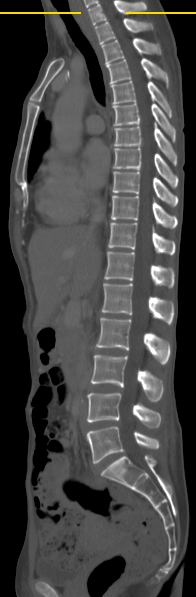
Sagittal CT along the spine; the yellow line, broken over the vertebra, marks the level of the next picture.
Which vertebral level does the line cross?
The slice is at T1.
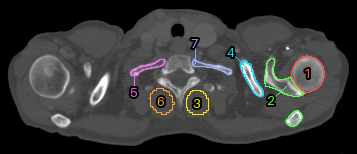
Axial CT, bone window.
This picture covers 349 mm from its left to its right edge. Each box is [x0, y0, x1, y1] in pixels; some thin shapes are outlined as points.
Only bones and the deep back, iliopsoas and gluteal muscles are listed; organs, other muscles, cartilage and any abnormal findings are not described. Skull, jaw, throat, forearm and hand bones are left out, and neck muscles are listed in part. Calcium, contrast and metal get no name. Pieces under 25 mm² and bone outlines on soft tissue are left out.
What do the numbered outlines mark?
1: left humerus
2: left scapula
3: left deep back muscles
4: left clavicle
5: right 1st rib
6: right deep back muscles
7: left 1st rib
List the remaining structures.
T1 vertebra: outline 173,55 189,56 194,72 190,74 176,69 162,78 176,87 183,87 190,78 198,78 197,83 185,91 180,109 175,93 156,80 161,77 167,59
Part of T2: [204, 84, 212, 90]
Right clavicle: [88, 74, 109, 105]
Right humerus: [29, 54, 71, 99]
Right scapula: [51, 113, 70, 127] and [64, 84, 77, 96] and [84, 64, 91, 78]